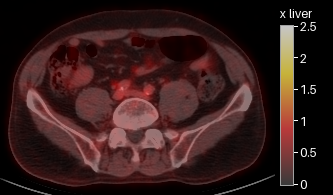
FDG PET/CT, axial view; fused image.
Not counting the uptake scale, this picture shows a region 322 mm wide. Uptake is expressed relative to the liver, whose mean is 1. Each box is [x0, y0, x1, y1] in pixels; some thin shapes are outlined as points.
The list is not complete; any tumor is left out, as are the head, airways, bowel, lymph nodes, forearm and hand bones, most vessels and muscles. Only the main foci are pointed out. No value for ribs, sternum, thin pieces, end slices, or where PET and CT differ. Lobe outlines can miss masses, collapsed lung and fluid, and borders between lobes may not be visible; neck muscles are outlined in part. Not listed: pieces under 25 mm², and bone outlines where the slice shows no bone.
The slice passes through the pelvis.
[{"structure": "left common iliac artery", "location": "[143, 84, 154, 94]"}, {"structure": "right iliac artery", "location": "[119, 80, 129, 90]"}, {"structure": "left iliac vein", "location": "[127, 90, 147, 98]"}, {"structure": "right common iliac vein", "location": "[113, 90, 123, 99]"}, {"structure": "left deep back muscles", "location": "[142, 151, 167, 174]", "uptake": "mean uptake 0.3 times the liver's"}, {"structure": "right deep back muscles", "location": "[102, 149, 131, 174]", "uptake": "mean uptake 0.3 times the liver's"}, {"structure": "left gluteus medius", "location": "outline 236,112 242,114 242,120 232,131 204,152 192,154 194,144 203,133", "uptake": "mean uptake 0.2 times the liver's"}, {"structure": "right gluteus medius", "location": "outline 32,115 65,133 76,147 78,157 74,157 43,134 33,123", "uptake": "mean uptake 0.3 times the liver's"}, {"structure": "left psoas", "location": "[159, 82, 195, 118]", "uptake": "mean uptake 0.3 times the liver's"}, {"structure": "left iliopsoas", "location": "[189, 115, 211, 128]"}, {"structure": "right psoas", "location": "[76, 88, 110, 121]", "uptake": "mean uptake 0.3 times the liver's"}, {"structure": "right iliacus", "location": "[57, 115, 80, 130]"}, {"structure": "left ilium", "location": "outline 244,84 247,85 251,97 247,108 210,125 194,140 186,160 173,167 170,151 181,135 217,118", "uptake": "mean uptake 0.3 times the liver's"}, {"structure": "right ilium", "location": "outline 30,89 39,96 55,118 92,142 100,156 97,171 85,162 66,132 43,119 28,106 27,95", "uptake": "mean uptake 0.4 times the liver's"}, {"structure": "sacrum", "location": "[109, 122, 146, 139] and [147, 129, 162, 139] and [164, 130, 177, 138] and [97, 133, 107, 141]"}, {"structure": "vertebra", "location": "[113, 98, 157, 124] and [141, 136, 157, 147] and [114, 138, 125, 146] and [133, 148, 136, 159]", "uptake": "mean uptake 0.4 times the liver's"}]